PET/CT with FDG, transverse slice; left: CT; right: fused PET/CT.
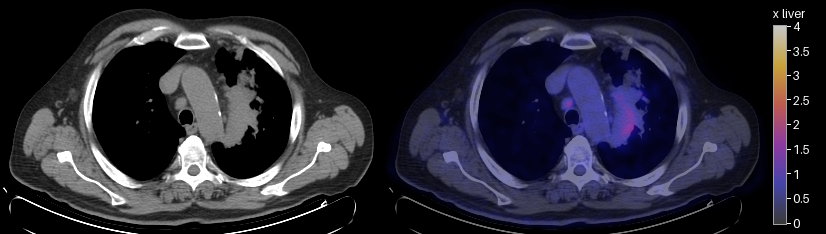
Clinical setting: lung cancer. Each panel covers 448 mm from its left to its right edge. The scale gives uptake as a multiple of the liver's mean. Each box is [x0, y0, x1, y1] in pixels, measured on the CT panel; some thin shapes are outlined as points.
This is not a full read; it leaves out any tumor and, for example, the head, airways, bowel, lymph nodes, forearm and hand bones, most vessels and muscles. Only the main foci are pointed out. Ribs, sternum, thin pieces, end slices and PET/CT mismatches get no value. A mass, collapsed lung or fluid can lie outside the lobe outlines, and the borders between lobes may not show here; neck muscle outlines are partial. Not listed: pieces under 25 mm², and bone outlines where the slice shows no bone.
Thoracic level.
Structures:
Left lower lobe: [213, 144, 271, 177]; mean uptake 0.3 times the liver's
Right lower lobe: outline 171,157 165,167 157,174 147,179 136,178 137,176 152,170 159,163 167,161
Left upper lobe: outline 246,49 278,75 290,98 291,115 286,142 272,162 236,156 226,149 239,154 249,141 256,143 261,137 263,142 265,128 262,112 267,106 264,105 264,98 271,95 272,88 269,83 263,86 263,90 260,88 256,82 259,75 255,69 256,64 251,66 242,60 and [217, 48, 238, 80]; mean uptake 0.2 times the liver's
Right upper lobe: [93, 42, 184, 178]; mean uptake 0.2 times the liver's
Aorta: [182, 66, 226, 142]; mean uptake 0.7 times the liver's
Left deep back muscles: [198, 182, 223, 199]; mean uptake 0.3 times the liver's
Right deep back muscles: [161, 182, 189, 202]; mean uptake 0.4 times the liver's
Left scapula: outline 321,142 328,144 329,150 319,152 310,166 289,178 283,186 285,193 262,192 266,186 277,184 306,167 312,161 318,144
Right scapula: outline 65,151 70,152 73,163 81,174 121,196 124,201 111,203 110,195 101,186 83,178 70,162 60,161 58,153
Sternum: [176, 33, 208, 49]
Vertebrae (parts of two levels): [186, 137, 198, 141] and outline 191,139 198,140 201,144 205,152 204,168 218,183 205,178 193,187 181,178 168,180 181,171 180,152 183,145; mean uptake 0.5 times the liver's
Right ribs: [85, 79, 95, 126] and outline 94,151 98,152 132,184 139,186 126,186 113,179 99,163
Left ribs: [250, 46, 282, 75] and [290, 107, 300, 141] and outline 276,166 277,170 274,175 258,185 241,185 236,182 257,177
There is a focus of increased uptake in the chest, left of the midline (peak uptake 1.5 times the liver's mean), at [238, 123, 246, 132].